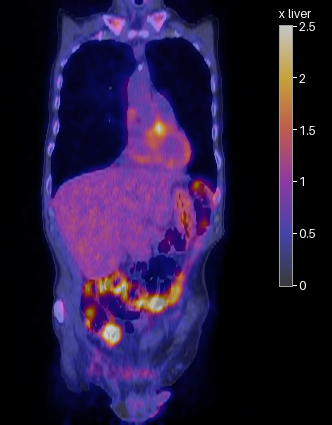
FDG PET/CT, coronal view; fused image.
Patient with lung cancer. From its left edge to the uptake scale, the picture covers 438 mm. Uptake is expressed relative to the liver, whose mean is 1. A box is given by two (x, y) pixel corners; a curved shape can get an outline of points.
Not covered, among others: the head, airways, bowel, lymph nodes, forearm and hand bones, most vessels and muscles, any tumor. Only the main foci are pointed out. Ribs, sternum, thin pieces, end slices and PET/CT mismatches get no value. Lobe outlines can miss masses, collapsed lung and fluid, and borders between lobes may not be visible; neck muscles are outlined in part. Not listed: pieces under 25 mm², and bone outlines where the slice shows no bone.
The plane lies in the front part of the trunk.
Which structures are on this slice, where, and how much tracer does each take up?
Liver (53, 169)-(179, 277): mean uptake on this slice 1.0 times the whole liver's mean. Left lower lobe: (190, 169)-(216, 190). Right lower lobe, (52, 137)-(121, 196), mean uptake 0.2 times the liver's. The right middle lobe is at (57, 106)-(125, 146), mean uptake 0.2 times the liver's. Left upper lobe, (146, 37)-(216, 171), mean uptake 0.2 times the liver's. The right upper lobe is at (59, 41)-(132, 115), mean uptake 0.3 times the liver's. Pancreas: (127, 225)-(153, 243). Stomach, (152, 184)-(195, 252), mean uptake 1.0 times the liver's. The myocardium is at (153, 128)-(192, 168), mean uptake 1.2 times the liver's. The right atrium is at (123, 109)-(140, 158), mean uptake 0.9 times the liver's. Left ventricle, (164, 134)-(188, 165), mean uptake 1.0 times the liver's. Right ventricle (131, 109)-(176, 168): mean uptake 1.1 times the liver's. Aorta, (128, 66)-(152, 121), mean uptake 0.7 times the liver's. Pulmonary artery (152, 94)-(170, 108): mean uptake 0.7 times the liver's. Right iliopsoas at (67, 341)-(77, 358). Right ilium: (54, 300)-(62, 321). The left clavicle is at (148, 12)-(165, 30), mean uptake 0.9 times the liver's. Right clavicle (104, 16)-(124, 36): mean uptake 1.1 times the liver's. The sternum is at (139, 28)-(148, 36) and (128, 31)-(135, 36). The right ribs are at (73, 47)-(77, 52) and (62, 59)-(66, 65) and (58, 75)-(61, 86) and (55, 97)-(59, 108) and (53, 122)-(58, 133) and (48, 144)-(53, 155) and (46, 175)-(50, 190). The left ribs are at (193, 44)-(198, 49) and (205, 59)-(209, 65) and (211, 78)-(214, 93) and (212, 103)-(214, 115) and (212, 125)-(216, 140) and (214, 150)-(220, 168) and (216, 187)-(219, 193).
There is a focus of increased uptake in the left lung field, in or next to the left lower lobe (peak uptake 1.8 times the liver's mean), at (198, 181)-(200, 183).
Further areas of uptake in the abdomen or pelvis: (136, 297)-(167, 311), (103, 325)-(119, 343), (114, 281)-(126, 299), (100, 278)-(110, 293), (170, 287)-(178, 302) and (87, 309)-(91, 315); highest among them: peak above 2.5 times the liver's mean, the top of the scale.